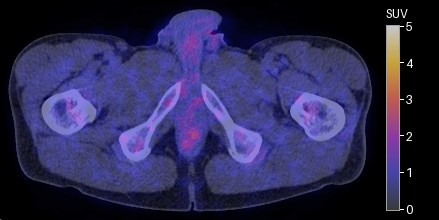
PET/CT with FDG, axial slice; PET fused with CT.
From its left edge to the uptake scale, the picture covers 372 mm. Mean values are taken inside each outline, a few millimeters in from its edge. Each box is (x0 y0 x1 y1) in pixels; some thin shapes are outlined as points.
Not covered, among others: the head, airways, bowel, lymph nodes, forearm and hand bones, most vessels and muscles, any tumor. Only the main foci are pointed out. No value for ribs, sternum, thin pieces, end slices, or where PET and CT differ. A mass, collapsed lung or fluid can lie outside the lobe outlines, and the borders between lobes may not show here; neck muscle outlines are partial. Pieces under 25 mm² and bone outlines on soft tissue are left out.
Pelvic level.
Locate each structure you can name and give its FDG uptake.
| Structure | Location | Uptake |
|---|---|---|
| left gluteus maximus | (208 145 345 192) | SUVmean 0.6 |
| right gluteus maximus | (38 137 174 190) | SUVmean 0.6 |
| left iliopsoas | (280 71 307 93) | SUVmean 0.8 |
| right iliopsoas | (78 77 96 93) | - |
| left inferior pubic (ischiopubic) ramus and ischium | outline 200,83 214,92 235,125 259,134 259,148 251,161 237,161 229,153 231,143 206,105 | SUVmean 1.1 |
| right inferior pubic (ischiopubic) ramus and ischium | outline 178,82 179,95 154,128 147,155 137,161 129,159 121,148 121,134 147,122 165,92 | SUVmean 1.2 |
| left femur | (290 93 345 141) | SUVmean 1.0 |
| right femur | (41 89 95 135) | SUVmean 1.0 |